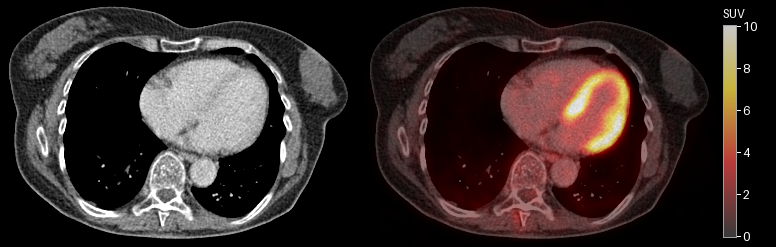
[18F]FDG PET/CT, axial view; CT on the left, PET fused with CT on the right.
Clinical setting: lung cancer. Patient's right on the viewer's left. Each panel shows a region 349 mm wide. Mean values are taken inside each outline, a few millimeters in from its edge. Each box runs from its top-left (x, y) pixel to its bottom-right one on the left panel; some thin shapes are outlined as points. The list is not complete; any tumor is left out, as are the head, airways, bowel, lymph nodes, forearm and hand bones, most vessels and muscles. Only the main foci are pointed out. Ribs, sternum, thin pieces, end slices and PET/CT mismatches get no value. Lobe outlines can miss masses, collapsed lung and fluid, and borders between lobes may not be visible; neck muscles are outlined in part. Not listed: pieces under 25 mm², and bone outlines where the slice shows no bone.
Chest.
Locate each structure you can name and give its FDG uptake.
Structures:
- Lower lobe of the left lung: (191, 148) to (278, 216); mean SUV 0.8
- Lower lobe of the right lung: (63, 120) to (157, 208); mean SUV 0.6
- Middle lobe of the right lung: (65, 43) to (175, 127); mean SUV 0.4
- Upper lobe of the left lung: outline (250, 54) (255, 55) (275, 78) (276, 93) (283, 105) (284, 134) (279, 147) (258, 148) (269, 126) (272, 90) (266, 75) (248, 57) and (220, 48) to (241, 53)
- Heart muscle: outline (240, 68) (256, 69) (266, 80) (269, 89) (266, 121) (249, 144) (236, 150) (225, 150) (220, 145) (238, 140) (256, 121) (262, 97) (256, 77) (252, 74) (237, 77) (221, 99) (203, 111) (199, 119) (194, 111) (223, 77); mean SUV 7.4
- Left atrium: (179, 123) to (221, 148); mean SUV 2.4
- Right atrium: (137, 77) to (192, 137); mean SUV 1.7
- Left ventricle: (200, 75) to (261, 144); mean SUV 3.9
- Right ventricle: (167, 58) to (241, 110); mean SUV 1.9
- Aorta: (190, 158) to (216, 187); mean SUV 2.0
- Left paraspinal muscles: (167, 214) to (212, 230); mean SUV 1.3
- Right paraspinal muscles: (125, 211) to (158, 228); mean SUV 1.6
- Right scapula: (37, 127) to (47, 154)
- Sternum: (160, 39) to (197, 51)
- Vertebrae (parts of two levels): (134, 152) to (192, 219) and (159, 211) to (167, 224); mean SUV 1.8
- Right ribs: (74, 49) to (95, 67) and (63, 82) to (70, 94) and (57, 100) to (65, 113) and (59, 118) to (65, 133) and (60, 146) to (64, 170) and (79, 200) to (118, 216)
- Left ribs: (271, 68) to (281, 82) and (280, 95) to (289, 108) and (284, 115) to (290, 130) and (280, 142) to (284, 162) and (233, 194) to (270, 224)